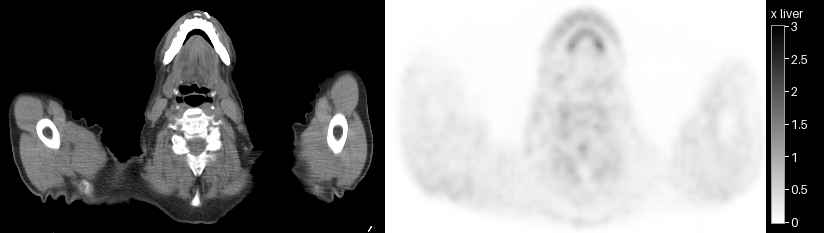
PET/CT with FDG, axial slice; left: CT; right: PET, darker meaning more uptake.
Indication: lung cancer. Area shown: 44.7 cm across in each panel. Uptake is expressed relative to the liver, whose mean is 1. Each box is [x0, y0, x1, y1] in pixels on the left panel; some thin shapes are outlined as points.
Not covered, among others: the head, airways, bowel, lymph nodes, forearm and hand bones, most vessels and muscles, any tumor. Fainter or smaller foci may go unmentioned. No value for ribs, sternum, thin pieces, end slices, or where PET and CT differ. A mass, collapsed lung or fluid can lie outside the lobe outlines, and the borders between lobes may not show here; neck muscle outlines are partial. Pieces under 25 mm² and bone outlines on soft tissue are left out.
Level of the middle cervical spine.
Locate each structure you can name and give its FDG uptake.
Left deep back muscles (part) [203, 160, 224, 191]: mean uptake 0.5 times the liver's. Right deep back muscles (part), [165, 158, 190, 192], mean uptake 0.5 times the liver's. Left humerus [328, 113, 346, 151]: mean uptake 0.2 times the liver's. The right humerus is at [36, 118, 58, 147], mean uptake 0.3 times the liver's. The vertebrae (parts of five levels) are at [184, 108, 200, 116] and [169, 114, 220, 136] and [206, 130, 220, 149] and [172, 135, 187, 153] and [188, 153, 209, 175] and [192, 192, 199, 205], mean uptake 0.5 times the liver's.